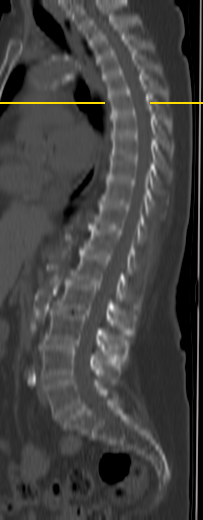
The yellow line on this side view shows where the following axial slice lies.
The slice is at T6.
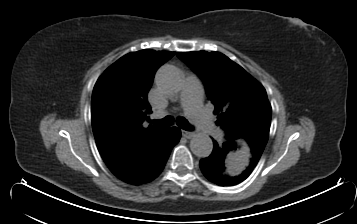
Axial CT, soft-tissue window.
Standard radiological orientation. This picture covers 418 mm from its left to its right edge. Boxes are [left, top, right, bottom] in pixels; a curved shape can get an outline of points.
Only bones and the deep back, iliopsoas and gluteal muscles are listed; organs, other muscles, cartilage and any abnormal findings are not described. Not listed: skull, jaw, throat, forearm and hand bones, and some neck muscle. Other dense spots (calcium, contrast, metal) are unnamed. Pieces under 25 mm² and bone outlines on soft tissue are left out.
Structures:
T6 vertebra: [171, 146, 192, 169] and [164, 173, 195, 186]
Left 3rd rib: [230, 56, 241, 65]
Left 4th rib: [264, 83, 271, 94]
Left 5th rib: [271, 99, 277, 111]
Left 6th rib: [270, 118, 276, 136]
Left 7th rib: outline 263,158 262,167 257,175 237,192 215,191 198,177 218,187 233,187 246,180
Right 3rd rib: [124, 46, 139, 53]
Right 4th rib: [88, 76, 96, 90]
Right 5th rib: [85, 104, 90, 124]
Right 6th rib: [90, 137, 105, 171]
Sternum: [172, 40, 195, 51]
Left scapula: [261, 133, 298, 175]
Right scapula: [60, 130, 97, 175]
Left deep back muscles: [186, 182, 206, 194]
Right deep back muscles: [151, 182, 177, 194]